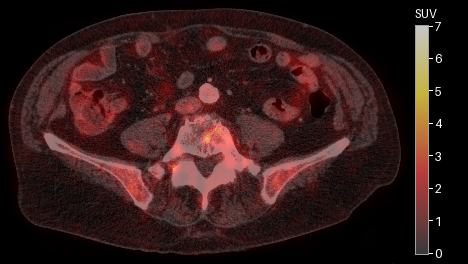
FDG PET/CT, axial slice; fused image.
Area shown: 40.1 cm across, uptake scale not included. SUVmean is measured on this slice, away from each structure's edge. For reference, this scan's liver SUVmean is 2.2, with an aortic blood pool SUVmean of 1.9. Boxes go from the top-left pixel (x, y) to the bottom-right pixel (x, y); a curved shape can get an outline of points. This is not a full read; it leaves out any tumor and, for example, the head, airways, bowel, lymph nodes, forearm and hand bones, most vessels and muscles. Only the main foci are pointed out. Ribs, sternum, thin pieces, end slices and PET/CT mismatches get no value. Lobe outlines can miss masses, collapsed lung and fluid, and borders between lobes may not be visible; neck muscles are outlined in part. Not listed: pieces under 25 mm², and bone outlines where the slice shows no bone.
Level of the iliac crests.
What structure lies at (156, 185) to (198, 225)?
Right deep back muscles, SUVmean 0.7.
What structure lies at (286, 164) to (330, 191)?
Left gluteus medius.
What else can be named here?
Sacrum: (149, 164) to (165, 179) and (247, 164) to (259, 174)
Left psoas: (238, 115) to (280, 152); SUVmean 0.8
Right psoas: (123, 117) to (165, 152); SUVmean 0.8
Left ilium: outline (341, 138) (348, 138) (348, 145) (342, 151) (301, 169) (283, 184) (273, 203) (264, 203) (260, 196) (264, 170) (311, 157); SUVmean 1.8
Right ilium: outline (44, 132) (89, 157) (136, 166) (143, 185) (153, 195) (151, 202) (146, 209) (135, 205) (113, 174) (66, 152) (49, 148); SUVmean 1.9
Left common iliac artery: (207, 89) to (219, 102)
Inferior vena cava: (189, 98) to (196, 109) and (177, 100) to (183, 108)
Vertebra: (164, 115) to (250, 168) and outline (191, 164) (204, 180) (210, 180) (215, 167) (220, 164) (230, 175) (228, 182) (206, 192) (205, 208) (199, 189) (193, 185) (175, 185) (183, 170); SUVmean 1.7
Right gluteus medius: outline (60, 155) (108, 173) (119, 181) (125, 196) (117, 196) (105, 186) (67, 168) (58, 160); SUVmean 0.6
Right common iliac artery: (200, 90) to (208, 99)
Left deep back muscles: (212, 189) to (258, 226); SUVmean 0.7